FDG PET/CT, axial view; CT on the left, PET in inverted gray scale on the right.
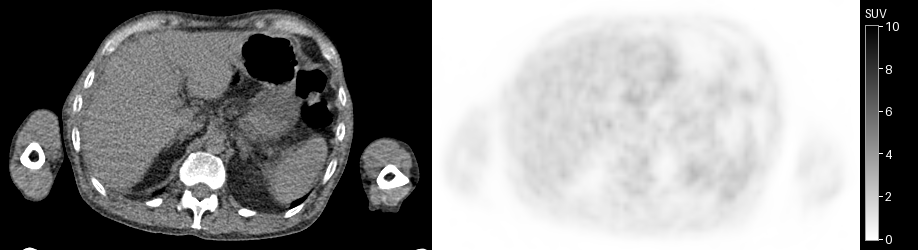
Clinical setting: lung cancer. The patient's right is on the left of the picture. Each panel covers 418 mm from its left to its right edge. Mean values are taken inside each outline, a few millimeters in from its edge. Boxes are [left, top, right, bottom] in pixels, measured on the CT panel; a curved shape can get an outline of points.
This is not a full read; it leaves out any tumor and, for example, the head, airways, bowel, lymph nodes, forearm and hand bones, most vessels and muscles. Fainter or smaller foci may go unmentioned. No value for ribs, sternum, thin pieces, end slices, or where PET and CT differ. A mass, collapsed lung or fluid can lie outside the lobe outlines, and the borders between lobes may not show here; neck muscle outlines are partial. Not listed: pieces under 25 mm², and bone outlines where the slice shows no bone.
Abdominal level.
The left adrenal gland is at [237, 139, 250, 158]. Right adrenal gland: [166, 131, 190, 147]. Liver [83, 31, 251, 187]: SUVmean about 1.5. The spleen is at [271, 138, 327, 203], SUVmean about 1.6. Stomach, [240, 33, 299, 137], SUVmean about 1.0. Aorta [205, 133, 224, 153]: SUVmean about 1.1. Inferior vena cava: [183, 121, 202, 132]. Left deep back muscles, [203, 208, 271, 232], SUVmean about 0.9. Right deep back muscles [128, 204, 190, 226]: SUVmean about 0.8. Left humerus [377, 165, 407, 188]: SUVmean about 0.5. Right humerus, [21, 142, 44, 169], SUVmean about 0.7. Vertebrae (parts of two levels) at [180, 151, 224, 187] and [179, 191, 190, 207] and [211, 196, 216, 207] and [186, 198, 213, 227]. Right ribs: [103, 44, 111, 52] and [85, 73, 93, 87] and [74, 98, 81, 110] and [72, 128, 79, 150] and [92, 179, 105, 195] and [148, 199, 161, 206]. The left ribs are at [325, 50, 336, 60] and [339, 88, 345, 106] and [337, 124, 344, 140] and [323, 161, 335, 183] and [285, 205, 302, 217] and [239, 208, 253, 215].